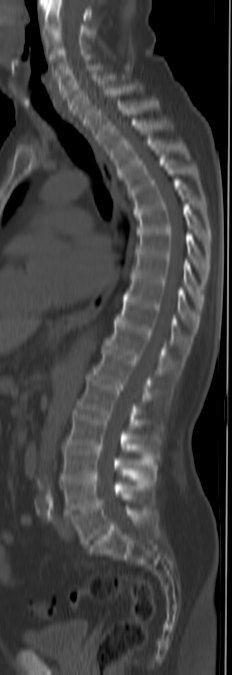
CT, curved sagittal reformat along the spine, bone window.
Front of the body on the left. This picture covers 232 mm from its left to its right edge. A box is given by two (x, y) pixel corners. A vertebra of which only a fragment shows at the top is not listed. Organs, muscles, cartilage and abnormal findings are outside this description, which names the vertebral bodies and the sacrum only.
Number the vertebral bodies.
Vertebral bodies, top to bottom:
C2: (43, 0)-(61, 39) (cut by the top edge)
C3: (46, 35)-(62, 54)
C4: (50, 55)-(67, 70)
C5: (57, 70)-(74, 89)
C6: (63, 85)-(82, 101)
C7: (75, 99)-(94, 119)
T1: (89, 115)-(109, 135)
T2: (102, 130)-(123, 154)
T3: (115, 148)-(137, 170)
T4: (125, 165)-(150, 189)
T5: (131, 188)-(161, 209)
T6: (137, 210)-(169, 229)
T7: (141, 230)-(170, 249)
T8: (136, 255)-(168, 279)
T9: (130, 280)-(163, 304)
T10: (117, 303)-(157, 329)
T11: (111, 325)-(148, 355)
T12: (96, 355)-(135, 385)
L1: (81, 383)-(117, 414)
L2: (68, 415)-(106, 445)
L3: (62, 450)-(99, 479)
L4: (62, 478)-(97, 509)
L5: (75, 508)-(104, 541)
Sacrum and coccyx: (90, 525)-(176, 664)